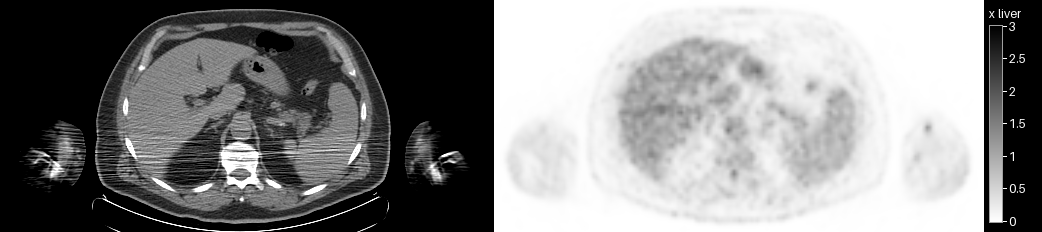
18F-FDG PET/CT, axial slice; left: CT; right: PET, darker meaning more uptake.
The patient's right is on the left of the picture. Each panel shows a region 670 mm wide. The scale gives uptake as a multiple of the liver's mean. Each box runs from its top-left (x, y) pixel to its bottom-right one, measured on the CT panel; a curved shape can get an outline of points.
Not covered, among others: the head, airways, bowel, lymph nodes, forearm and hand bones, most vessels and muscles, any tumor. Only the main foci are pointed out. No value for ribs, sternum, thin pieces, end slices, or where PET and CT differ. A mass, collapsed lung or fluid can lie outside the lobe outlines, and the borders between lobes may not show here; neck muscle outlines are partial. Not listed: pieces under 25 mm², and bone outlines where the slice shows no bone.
The slice passes through the abdomen.
On this slice:
- Left adrenal: (264, 124) to (274, 137)
- Right adrenal: (205, 120) to (222, 132)
- Liver: (128, 38) to (256, 174); mean uptake on this slice 1.0 times the whole liver's mean
- Pancreas: (282, 110) to (311, 133)
- Spleen: (284, 82) to (358, 183); about 0.8 x liver
- Stomach with its contents: (244, 55) to (291, 98); about 1.0 x liver
- Aorta: (230, 117) to (251, 139); about 1.0 x liver
- IVC: (210, 107) to (226, 119)
- Portal or splenic vein: (192, 99) to (204, 106) and (282, 117) to (293, 122)
- Left paraspinal muscles: (246, 187) to (293, 207); about 0.3 x liver
- Right paraspinal muscles: (187, 187) to (237, 207); about 0.4 x liver
- Left humerus: (442, 153) to (450, 156)
- Vertebra: (246, 146) to (252, 149) and (222, 152) to (262, 189)
- Right ribs: (123, 99) to (127, 115) and (125, 138) to (135, 158) and (153, 179) to (173, 191) and (194, 184) to (211, 191)
- Left ribs: (362, 104) to (365, 119) and (348, 144) to (360, 163) and (266, 179) to (280, 187) and (303, 185) to (325, 194)